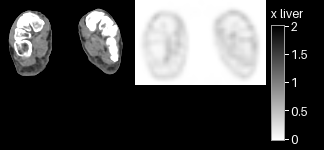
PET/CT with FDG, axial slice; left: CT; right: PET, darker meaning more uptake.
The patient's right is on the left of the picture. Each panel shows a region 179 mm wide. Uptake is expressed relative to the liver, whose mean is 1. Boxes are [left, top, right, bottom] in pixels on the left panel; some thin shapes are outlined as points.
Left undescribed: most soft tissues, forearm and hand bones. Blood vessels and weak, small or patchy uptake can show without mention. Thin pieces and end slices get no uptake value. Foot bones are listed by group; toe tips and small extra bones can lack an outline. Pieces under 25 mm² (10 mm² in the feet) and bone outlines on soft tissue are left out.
The slice passes through the ankles or feet.
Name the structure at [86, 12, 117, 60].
Left tarsal and metatarsal bones.
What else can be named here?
Right tarsal bones: [14, 12, 43, 56]; mean uptake 0.1 times the liver's